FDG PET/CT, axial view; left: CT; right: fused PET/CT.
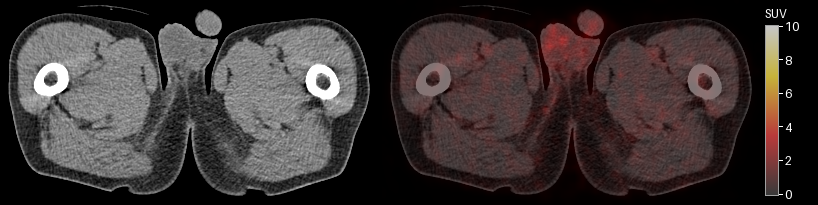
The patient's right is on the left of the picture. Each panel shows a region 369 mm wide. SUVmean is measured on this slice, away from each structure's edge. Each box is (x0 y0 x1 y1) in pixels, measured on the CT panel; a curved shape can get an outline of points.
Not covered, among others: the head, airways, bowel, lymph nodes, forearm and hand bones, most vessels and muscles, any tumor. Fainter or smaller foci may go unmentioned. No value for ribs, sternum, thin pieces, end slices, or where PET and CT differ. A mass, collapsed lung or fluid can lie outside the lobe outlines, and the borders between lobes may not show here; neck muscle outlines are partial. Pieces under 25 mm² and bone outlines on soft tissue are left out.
Upper thighs.
The left gluteus maximus is at (251 117 327 175), SUVmean about 0.5. The right gluteus maximus is at (45 114 139 173), SUVmean about 0.5. The left femur is at (306 64 339 99), SUVmean about 0.7. Right femur (34 63 68 96): SUVmean about 0.6.